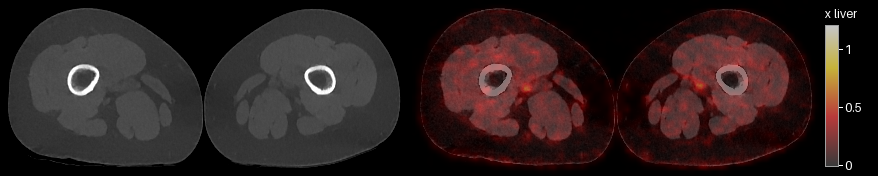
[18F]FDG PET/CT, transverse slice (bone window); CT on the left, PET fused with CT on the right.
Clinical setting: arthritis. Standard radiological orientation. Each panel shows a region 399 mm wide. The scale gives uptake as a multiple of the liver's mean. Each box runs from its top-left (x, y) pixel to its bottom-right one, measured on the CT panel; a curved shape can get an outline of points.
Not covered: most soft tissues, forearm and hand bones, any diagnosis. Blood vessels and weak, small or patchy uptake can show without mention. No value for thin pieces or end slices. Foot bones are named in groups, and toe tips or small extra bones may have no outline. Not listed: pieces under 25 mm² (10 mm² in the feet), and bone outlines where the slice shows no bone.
The slice passes through the thighs.
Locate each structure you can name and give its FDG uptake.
Anatomy and uptake:
- Left femur: (303, 62) to (336, 95); mean uptake 0.1 times the liver's
- Right femur: (67, 62) to (100, 95); mean uptake 0.1 times the liver's